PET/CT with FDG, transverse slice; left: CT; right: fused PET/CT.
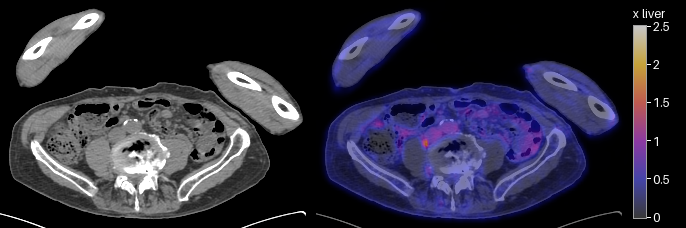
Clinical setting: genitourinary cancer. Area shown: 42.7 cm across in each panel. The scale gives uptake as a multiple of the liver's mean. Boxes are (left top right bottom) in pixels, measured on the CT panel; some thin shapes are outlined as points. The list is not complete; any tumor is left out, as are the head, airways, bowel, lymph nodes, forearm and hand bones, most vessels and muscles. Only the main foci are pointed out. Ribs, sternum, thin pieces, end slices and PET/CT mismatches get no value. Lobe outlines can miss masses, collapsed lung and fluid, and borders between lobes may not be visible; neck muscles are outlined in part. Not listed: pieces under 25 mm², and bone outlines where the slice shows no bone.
Pelvic level.
Aorta: (128 120 140 131). Right common iliac artery at (124 120 128 126). Inferior vena cava, (108 128 124 140), mean uptake 0.8 times the liver's. Left deep back muscles, (142 188 176 213), mean uptake 0.3 times the liver's. Right deep back muscles (95 188 131 211): mean uptake 0.4 times the liver's. Left gluteus medius outline 238,157 241,157 240,165 225,180 201,194 193,194 198,185: mean uptake 0.2 times the liver's. Right gluteus medius outline 38,163 45,165 51,172 76,186 78,190 72,190 51,180 40,170: mean uptake 0.2 times the liver's. Left psoas (164 138 187 171): mean uptake 0.2 times the liver's. Left iliacus: (190 160 217 174). The right psoas is at (85 139 110 174), mean uptake 0.2 times the liver's. Left ilium outline 239,128 247,133 248,146 223,168 200,181 186,199 180,200 177,191 183,182 223,158 231,145 231,136: mean uptake 0.3 times the liver's. The right ilium is at outline 34,140 52,160 64,169 89,181 95,187 93,194 85,193 77,185 55,173 37,159 32,149, mean uptake 0.4 times the liver's. Vertebrae (parts of two levels) outline 137,166 149,166 150,172 156,172 156,190 152,187 150,181 145,179 149,174 146,169 141,172 127,170 134,169 and (115 176 125 186) and (139 181 149 193) and (122 182 135 194) and (135 197 138 210): mean uptake 0.3 times the liver's.